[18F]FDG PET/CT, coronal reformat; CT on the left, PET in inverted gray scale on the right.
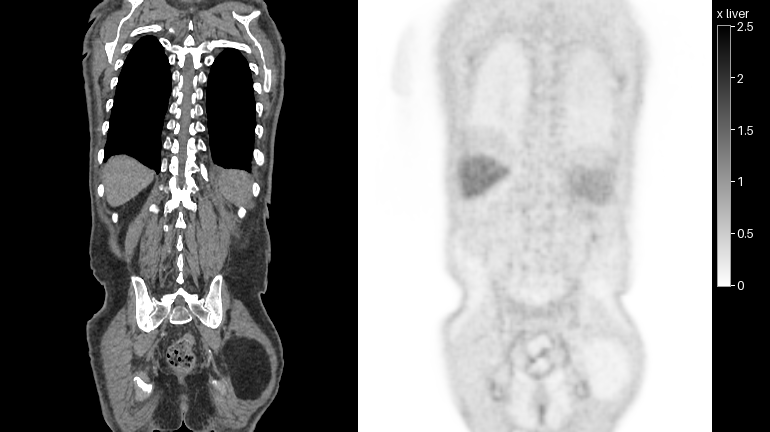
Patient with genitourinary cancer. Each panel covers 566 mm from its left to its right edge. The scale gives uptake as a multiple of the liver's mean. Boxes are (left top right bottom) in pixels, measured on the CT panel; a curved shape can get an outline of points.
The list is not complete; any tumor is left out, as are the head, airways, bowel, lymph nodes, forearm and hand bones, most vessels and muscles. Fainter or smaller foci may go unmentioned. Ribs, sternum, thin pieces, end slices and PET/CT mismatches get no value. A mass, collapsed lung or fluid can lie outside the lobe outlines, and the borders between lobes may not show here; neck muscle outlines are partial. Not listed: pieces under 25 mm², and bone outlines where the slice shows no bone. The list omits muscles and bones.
The plane lies in the back part of the trunk.
The liver is at (102 155 153 207), mean uptake on this slice 0.9 times the whole liver's mean. The lower lobe of the left lung is at (206 48 255 172), about 0.3 x liver. Lower lobe of the right lung (104 42 171 173): about 0.3 x liver. The upper lobe of the right lung is at (131 37 157 52). Spleen (218 170 250 205): about 0.8 x liver.